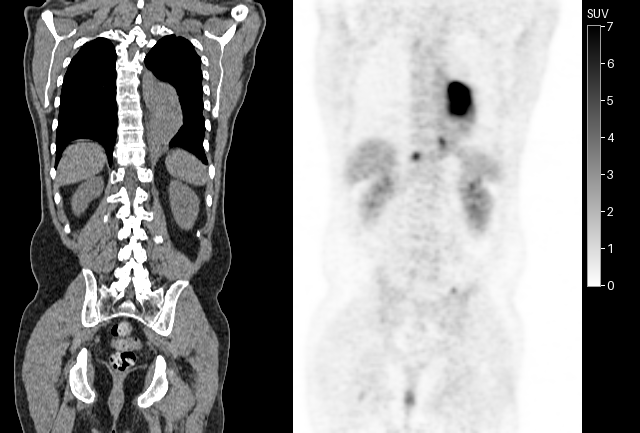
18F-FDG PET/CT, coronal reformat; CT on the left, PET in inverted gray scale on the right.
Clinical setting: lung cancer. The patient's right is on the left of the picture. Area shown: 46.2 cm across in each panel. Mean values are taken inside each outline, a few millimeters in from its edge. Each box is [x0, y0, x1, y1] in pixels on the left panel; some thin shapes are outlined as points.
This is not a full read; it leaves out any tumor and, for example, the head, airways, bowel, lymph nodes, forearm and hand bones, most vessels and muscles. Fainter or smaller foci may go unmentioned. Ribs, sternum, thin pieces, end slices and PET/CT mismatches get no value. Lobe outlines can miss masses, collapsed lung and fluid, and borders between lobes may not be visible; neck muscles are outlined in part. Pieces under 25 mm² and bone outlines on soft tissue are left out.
The plane lies in the back part of the trunk.
Left kidney, [169, 180, 198, 228], SUVmean 2.9, above the liver. Right kidney [72, 176, 102, 213]: SUVmean 2.8, above the liver. The liver is at [57, 142, 106, 185], SUVmean 2.0. Left lower lobe [167, 97, 206, 162] and outline 147,54 150,54 159,66 166,67 172,73 176,73 177,80 167,80 156,76 150,68 154,65 153,62 144,63: SUVmean 0.6, well below the liver. The right lower lobe is at [55, 58, 116, 166], SUVmean 0.4, well below the liver. The left upper lobe is at [149, 36, 202, 119], SUVmean 0.5, well below the liver. Right upper lobe [73, 39, 114, 59]: SUVmean 0.4, well below the liver. Spleen, [165, 150, 206, 185], SUVmean 1.9, similar to the liver. The aorta is at [142, 73, 153, 108], SUVmean 2.1, similar to the liver. Left deep back muscles, [141, 2, 163, 33] and [146, 244, 165, 271], SUVmean 1.0. Right deep back muscles [98, 225, 120, 273] and [114, 6, 135, 31]: SUVmean 0.8. Left gluteus maximus [185, 337, 216, 432]: SUVmean 0.6. Right gluteus maximus [23, 300, 65, 426]: SUVmean 0.5. Left gluteus medius, [172, 287, 202, 351], SUVmean 0.6. Right gluteus medius, [65, 274, 85, 327], SUVmean 0.6. Left ilium outline 179,279 188,281 188,284 180,291 176,300 173,321 168,335 161,335 152,328 164,308 164,296 171,285: SUVmean 1.3. The left hip bone is at [137, 354, 168, 406], SUVmean 1.0. Right hip bone, [69, 347, 93, 402], SUVmean 0.8. The right ilium is at [81, 268, 97, 327], SUVmean 1.2. The sacrum is at [96, 285, 163, 325], SUVmean 1.1. The left scapula is at outline 235,6 245,6 246,7 246,14 244,18 243,18 242,20 238,20 235,22 235,25 234,26 234,31 232,34 232,36 231,38 229,39 228,42 227,42 226,44 224,45 222,49 222,55 220,58 220,65 221,66 221,80 220,81 220,85 219,86 219,89 218,90 218,108 217,109 217,115 216,115 215,117 215,116 213,115 213,112 212,111 213,110 213,107 214,107 216,104 216,96 217,95 217,90 218,89 218,86 219,85 219,81 221,78 221,67 219,65 219,60 220,59 220,56 221,55 221,47 218,41 216,40 215,38 210,38 209,36 207,36 205,35 205,32 208,32 208,33 209,34 211,34 212,36 215,36 216,37 220,37 222,36 223,34 224,34 225,32 227,31 228,28 229,28 230,26 232,26 233,25 235,21 235,19 233,18 232,16 232,9 233,7, SUVmean 0.8. The right scapula is at outline 45,11 51,13 53,27 58,36 67,36 74,28 75,30 72,35 61,38 53,51 47,88 47,106 45,106 45,88 55,39 42,18 42,13, SUVmean 1.1. Vertebrae (parts of 17 levels) [137, 0, 142, 8] and [136, 15, 140, 23] and [150, 24, 159, 35] and [128, 26, 145, 38] and [115, 30, 133, 44] and [136, 37, 145, 46] and [118, 49, 138, 66] and [116, 67, 137, 81] and [116, 84, 137, 98] and [117, 99, 140, 113] and [118, 114, 142, 128] and [116, 131, 144, 147] and [117, 148, 143, 164] and [117, 167, 123, 179] and [136, 167, 145, 181] and outline 122,187 128,202 127,215 125,215 125,204 123,201 108,200 111,195 116,195 and [134, 187, 146, 205] and [115, 206, 151, 237] and [104, 214, 108, 220] and [118, 229, 121, 239] and [141, 229, 147, 239] and [122, 236, 140, 260] and [152, 236, 161, 243] and [118, 247, 121, 260] and [120, 249, 146, 278] and [114, 268, 118, 276] and [133, 268, 152, 290] and [115, 277, 129, 288]: SUVmean 1.4 outside the focus. Right ribs at [97, 30, 114, 38] and [75, 37, 88, 48] and [115, 45, 121, 55] and [64, 58, 69, 66] and [115, 62, 118, 68] and [58, 75, 61, 85] and [55, 97, 59, 106] and [52, 120, 57, 130] and [51, 142, 55, 153] and [50, 167, 55, 177] and [111, 171, 117, 183] and [55, 193, 59, 201] and [65, 223, 69, 231]. Left ribs at [159, 26, 173, 35] and [191, 39, 201, 50] and [147, 39, 154, 46] and [139, 52, 144, 61] and [201, 56, 206, 65] and [139, 66, 141, 72] and [203, 71, 207, 78] and [203, 86, 208, 95] and [203, 101, 208, 110] and [205, 120, 209, 130] and [203, 139, 207, 149] and [208, 165, 213, 177] and [146, 169, 151, 181] and [207, 195, 210, 203] and [196, 231, 198, 235].
On PET there is increased uptake at [177, 184, 179, 188], in or next to the left kidney (peak SUV 4.4 in this picture).
An area of increased uptake lies in the chest, left of the midline, next to the aorta and the left lower lobe, covering [153, 81, 180, 121]; peak above SUV 7, the top of the scale. Focal uptake in the spine, at [120, 154, 125, 158]: peak SUV 5.8 in this picture. Focal uptake in the lower chest or upper abdomen, left of the midline, at [147, 139, 151, 145]: peak SUV 5.1 in this picture.